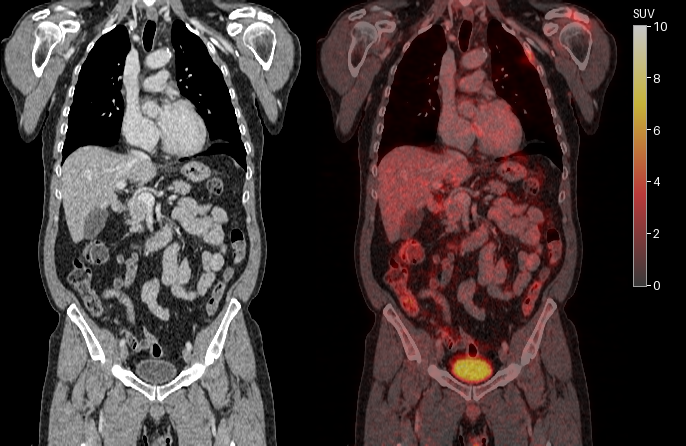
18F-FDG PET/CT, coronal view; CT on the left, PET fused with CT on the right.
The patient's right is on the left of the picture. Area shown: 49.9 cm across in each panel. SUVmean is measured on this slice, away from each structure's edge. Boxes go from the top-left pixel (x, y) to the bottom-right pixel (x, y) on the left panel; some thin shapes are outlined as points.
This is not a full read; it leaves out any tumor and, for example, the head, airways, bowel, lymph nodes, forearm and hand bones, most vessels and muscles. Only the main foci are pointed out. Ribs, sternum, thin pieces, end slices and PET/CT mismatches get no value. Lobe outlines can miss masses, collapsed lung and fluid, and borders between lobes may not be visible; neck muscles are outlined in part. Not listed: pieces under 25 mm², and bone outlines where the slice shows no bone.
The plane lies in the middle of the trunk.
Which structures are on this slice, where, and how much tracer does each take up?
| Structure | Location | Uptake |
|---|---|---|
| urinary bladder | (136, 360) to (175, 381) | peak SUV 8.0 in this picture |
| gallbladder | (83, 208) to (107, 239) | SUVmean about 1.3, below the liver |
| liver | (61, 146) to (154, 243) | SUVmean about 2.1 |
| left lower lobe | (205, 141) to (246, 168) | SUVmean about 0.0, well below the liver |
| right lower lobe | (80, 133) to (118, 145) and (63, 152) to (68, 158) | - |
| right middle lobe | (62, 92) to (123, 153) | SUVmean about 0.4, well below the liver |
| left upper lobe | (171, 21) to (243, 147) | SUVmean about 0.5, well below the liver |
| right upper lobe | (74, 26) to (129, 95) | SUVmean about 0.5, well below the liver |
| pancreas | (124, 197) to (148, 231) and (171, 180) to (190, 194) | SUVmean about 1.8, similar to the liver |
| stomach | (180, 161) to (210, 181) | SUVmean about 1.9, similar to the liver |
| myocardium | outline (179, 99) (185, 99) (192, 103) (201, 116) (206, 129) (206, 140) (203, 147) (191, 155) (175, 155) (171, 153) (164, 147) (161, 136) (163, 133) (175, 148) (191, 148) (200, 138) (199, 126) (190, 112) (184, 106) (175, 106) (175, 101) | SUVmean about 1.6, below the liver |
| left atrium | (159, 101) to (172, 128) | - |
| right atrium | (122, 105) to (157, 149) | SUVmean about 1.4, below the liver |
| left ventricle | (163, 105) to (199, 147) | SUVmean about 2.0, similar to the liver |
| aorta | (146, 51) to (170, 68) and (147, 103) to (156, 115) | SUVmean about 1.5, below the liver |
| left iliac artery | (185, 341) to (190, 348) | - |
| right iliac artery | (119, 337) to (125, 346) | - |
| left external iliac vein | (182, 347) to (190, 361) | SUVmean about 1.1, below the liver |
| right external iliac vein | (120, 345) to (128, 359) | - |
| inferior vena cava | (130, 148) to (149, 160) | - |
| portal and splenic vein | (138, 191) to (154, 205) and (116, 180) to (126, 188) and (169, 195) to (176, 200) | SUVmean about 2.1, similar to the liver |
| pulmonary artery | (141, 71) to (168, 91) | SUVmean about 1.5, below the liver |
| left gluteus medius | (235, 315) to (251, 364) | SUVmean about 0.7 |
| right gluteus medius | (58, 330) to (72, 368) | SUVmean about 0.7 |
| left gluteus minimus | (224, 322) to (237, 370) | SUVmean about 0.8 |
| right gluteus minimus | (71, 322) to (85, 361) | SUVmean about 0.8 |
| left iliopsoas | outline (225, 304) (227, 306) (223, 319) (211, 337) (203, 355) (199, 359) (193, 359) (192, 345) (194, 335) (215, 319) and (207, 377) to (226, 408) | SUVmean about 0.8 |
| right iliopsoas | outline (83, 315) (114, 335) (118, 349) (116, 361) (108, 363) (104, 350) and (86, 380) to (103, 404) | SUVmean about 1.0 |
| left ilium | outline (230, 298) (235, 298) (239, 308) (229, 320) (217, 357) (214, 357) (213, 361) (205, 363) (206, 350) (224, 319) | SUVmean about 1.3 |
| left acetabulum and pubic bone | outline (196, 362) (203, 364) (201, 376) (187, 385) (181, 385) (171, 391) (162, 400) (158, 400) (157, 386) (168, 384) (183, 369) (187, 369) | SUVmean about 1.2 |
| right ilium | outline (70, 304) (76, 305) (79, 314) (91, 330) (103, 352) (104, 363) (101, 363) (99, 359) (93, 359) (82, 330) (68, 316) | SUVmean about 1.4 |
| right hip bone | outline (113, 364) (130, 371) (141, 382) (153, 386) (153, 400) (150, 400) (130, 385) (124, 385) (120, 379) (115, 378) (110, 370) | SUVmean about 1.2 |
| left clavicle | (229, 7) to (254, 20) | SUVmean about 0.9 |
| right clavicle | (57, 7) to (62, 8) and (69, 13) to (73, 14) | - |
| left femur | (230, 442) to (234, 445) | - |
| right femur | (80, 442) to (84, 445) | - |
| left humerus | (243, 21) to (275, 70) | SUVmean about 0.6 |
| right humerus | (32, 21) to (61, 76) | SUVmean about 0.6 |
| left scapula | (227, 21) to (242, 35) and (256, 11) to (271, 25) | SUVmean about 1.4 |
| right scapula | (58, 17) to (78, 40) and (33, 9) to (48, 20) | SUVmean about 0.7 |
| vertebra | (143, 0) to (154, 6) | - |
| right ribs | (102, 24) to (114, 33) and (86, 41) to (93, 51) and (75, 66) to (79, 74) and (68, 86) to (73, 96) and (63, 107) to (68, 115) and (61, 124) to (67, 132) and (58, 141) to (62, 151) and (55, 165) to (60, 175) and (55, 189) to (60, 198) | - |
| left ribs | (186, 24) to (198, 35) and (207, 43) to (213, 51) and (221, 66) to (226, 74) and (229, 88) to (234, 98) and (235, 109) to (239, 117) and (239, 126) to (243, 134) and (244, 142) to (249, 153) and (247, 165) to (250, 177) and (243, 189) to (248, 200) | - |
A focus of increased uptake lies in the chest, left of the midline, next to the left upper lobe and a left rib, at (209, 51) to (217, 61); peak SUV 4.5 in this picture. Focal uptake at the level of the lower neck or upper chest, 17 cm left of the midline, next to the left clavicle and the left scapula, at (254, 11) to (257, 18): peak SUV 3.5 in this picture.
There is increased uptake outside the named organs at (90, 300) to (96, 306) (peak SUV 4.4 in this picture).